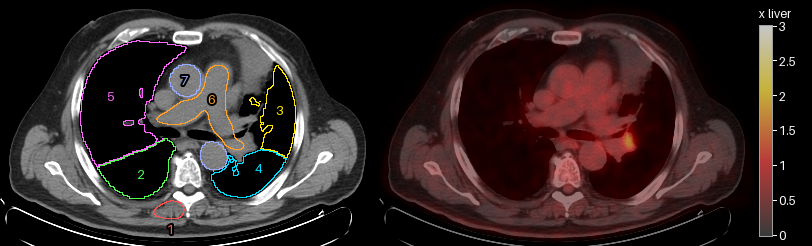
[18F]FDG PET/CT, axial slice; CT on the left, PET fused with CT on the right.
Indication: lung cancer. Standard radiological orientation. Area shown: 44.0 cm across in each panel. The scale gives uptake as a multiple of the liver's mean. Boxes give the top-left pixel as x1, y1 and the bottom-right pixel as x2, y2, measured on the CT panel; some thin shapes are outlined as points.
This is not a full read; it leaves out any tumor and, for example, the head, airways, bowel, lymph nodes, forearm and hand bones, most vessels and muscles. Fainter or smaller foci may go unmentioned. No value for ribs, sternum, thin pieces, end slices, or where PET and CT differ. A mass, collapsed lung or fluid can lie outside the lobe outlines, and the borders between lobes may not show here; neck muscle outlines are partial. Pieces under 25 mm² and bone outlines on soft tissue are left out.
The slice passes through the chest.
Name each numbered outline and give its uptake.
1: right deep back muscles, mean uptake 0.4 times the liver's
2: right lower lobe, mean uptake 0.2 times the liver's
3: left upper lobe, mean uptake 0.2 times the liver's
4: left lower lobe, mean uptake 0.3 times the liver's
5: right upper lobe, mean uptake 0.2 times the liver's
6: pulmonary artery, mean uptake 0.7 times the liver's
7: aorta, mean uptake 0.7 times the liver's
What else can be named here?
Left deep back muscles: x1=192 y1=201 x2=222 y2=218; mean uptake 0.3 times the liver's
Left scapula: outline 325,151 331,154 325,162 319,163 307,177 295,186 280,196 277,195 279,191 294,185 304,178 313,169 319,154
Right scapula: outline 51,161 59,165 63,175 73,187 81,192 90,193 99,204 72,188 60,174 53,174 45,165
Sternum: x1=173 y1=31 x2=202 y2=44
Vertebra: x1=175 y1=157 x2=200 y2=186 and x1=173 y1=192 x2=203 y2=208; mean uptake 0.7 times the liver's
Right ribs: x1=72 y1=80 x2=82 y2=118 and outline 76,147 82,149 97,175 99,188 83,167
Left ribs: x1=262 y1=47 x2=289 y2=74 and x1=294 y1=115 x2=303 y2=151 and outline 281,175 286,176 273,194 258,204 250,204 256,195 265,190
Focal uptake in the chest, left of the midline, at x1=245 y1=134 x2=253 y2=147: peak uptake 1.7 times the liver's mean.